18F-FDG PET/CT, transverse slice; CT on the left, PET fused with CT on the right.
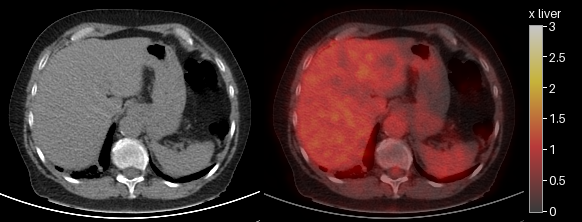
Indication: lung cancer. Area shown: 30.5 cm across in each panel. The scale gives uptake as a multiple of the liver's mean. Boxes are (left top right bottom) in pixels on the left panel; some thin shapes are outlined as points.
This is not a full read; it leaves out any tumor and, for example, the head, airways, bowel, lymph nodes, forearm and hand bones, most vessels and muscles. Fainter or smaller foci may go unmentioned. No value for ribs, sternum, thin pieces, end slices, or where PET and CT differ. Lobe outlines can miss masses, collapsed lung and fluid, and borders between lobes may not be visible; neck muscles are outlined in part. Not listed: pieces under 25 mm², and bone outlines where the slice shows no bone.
Lower chest and upper abdomen.
On this slice:
Liver: (35 37 150 168); here 1.0 times the whole liver's mean
Right lower lobe: outline 113,125 111,145 109,146 107,153 108,162 105,167 100,161 104,154 106,137
Spleen: (151 141 214 176); mean uptake 0.8 times the liver's
Stomach: (133 42 186 140); mean uptake 0.5 times the liver's
Aorta: (119 115 141 136); mean uptake 0.9 times the liver's
Inferior vena cava: (105 110 113 117)
Left deep back muscles: (136 182 183 198); mean uptake 0.3 times the liver's
Right deep back muscles: (81 180 126 196); mean uptake 0.4 times the liver's
Vertebrae (parts of two levels): (116 139 128 146) and (115 147 147 169) and (117 176 143 197)
Right ribs: (39 56 47 68) and (32 84 35 94) and (29 112 32 125) and (36 147 43 160) and (64 177 78 182)
Left ribs: (216 59 224 70) and (229 86 233 96) and (230 121 234 135) and (208 164 218 176) and (165 182 178 186)